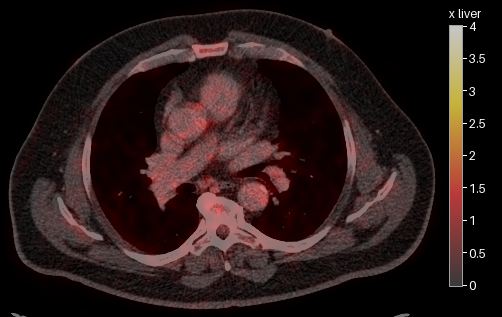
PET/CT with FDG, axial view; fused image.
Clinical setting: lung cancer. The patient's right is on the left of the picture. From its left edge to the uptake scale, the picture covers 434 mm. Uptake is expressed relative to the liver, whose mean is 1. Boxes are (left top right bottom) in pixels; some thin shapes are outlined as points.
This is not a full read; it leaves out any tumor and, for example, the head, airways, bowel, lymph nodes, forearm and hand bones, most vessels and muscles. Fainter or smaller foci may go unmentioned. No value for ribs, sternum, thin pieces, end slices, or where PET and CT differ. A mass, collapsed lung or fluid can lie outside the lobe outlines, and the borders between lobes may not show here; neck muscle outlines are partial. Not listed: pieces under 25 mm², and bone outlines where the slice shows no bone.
Thoracic level.
[{"structure": "left lower lobe", "location": "(252 182 334 240)", "uptake": "mean uptake 0.3 times the liver's"}, {"structure": "right lower lobe", "location": "(126 193 197 252)", "uptake": "mean uptake 0.3 times the liver's"}, {"structure": "right middle lobe", "location": "(138 121 155 160)"}, {"structure": "left upper lobe", "location": "(258 59 346 201)", "uptake": "mean uptake 0.2 times the liver's"}, {"structure": "right upper lobe", "location": "(90 64 186 238)", "uptake": "mean uptake 0.2 times the liver's"}, {"structure": "myocardium", "location": "(252 104 266 121)"}, {"structure": "aorta", "location": "(169 107 205 138) and (236 181 268 211)", "uptake": "mean uptake 0.7 times the liver's"}, {"structure": "main pulmonary artery", "location": "(192 70 242 118)", "uptake": "mean uptake 0.5 times the liver's"}, {"structure": "pulmonary artery", "location": "(156 144 209 192) and (279 179 288 188)", "uptake": "mean uptake 0.6 times the liver's"}, {"structure": "left deep back muscles", "location": "(230 246 266 268)", "uptake": "mean uptake 0.2 times the liver's"}, {"structure": "right deep back muscles", "location": "(186 249 220 272)", "uptake": "mean uptake 0.3 times the liver's"}, {"structure": "left scapula", "location": "outline 393,173 395,176 387,193 381,199 369,205 359,216 348,221 350,215 377,196"}, {"structure": "right scapula", "location": "(58 198 101 239)"}, {"structure": "sternum", "location": "(194 42 228 57)"}, {"structure": "vertebrae (parts of two levels)", "location": "(215 198 234 206) and outline 204,209 212,215 232,215 235,228 257,239 257,245 252,248 246,243 233,242 225,249 209,245 198,254 192,254 193,244 207,234", "uptake": "mean uptake 0.5 times the liver's"}, {"structure": "right ribs", "location": "(129 65 141 75) and (82 138 89 197) and outline 201,220 205,231 192,241 185,254 169,262 150,265 127,252 146,256 172,252 187,241"}, {"structure": "left ribs", "location": "(279 50 303 66) and (344 122 354 177) and outline 240,216 262,234 277,241 299,243 324,230 325,234 299,251 267,248 238,225"}]